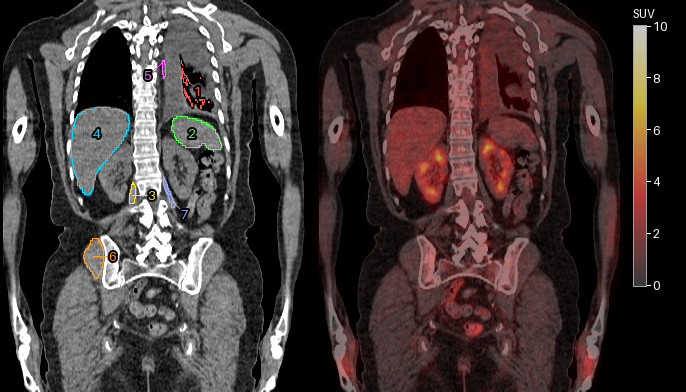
[18F]FDG PET/CT, coronal view; CT on the left, PET fused with CT on the right.
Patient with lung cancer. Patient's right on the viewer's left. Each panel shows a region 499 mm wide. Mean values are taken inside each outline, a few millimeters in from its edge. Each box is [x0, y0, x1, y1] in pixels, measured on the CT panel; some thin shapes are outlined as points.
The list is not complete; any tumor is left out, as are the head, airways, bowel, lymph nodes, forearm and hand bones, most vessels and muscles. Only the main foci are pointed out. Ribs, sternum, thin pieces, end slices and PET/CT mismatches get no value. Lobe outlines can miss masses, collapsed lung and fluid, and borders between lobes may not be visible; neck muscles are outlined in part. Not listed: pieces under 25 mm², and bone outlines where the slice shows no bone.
The plane lies in the back part of the trunk.
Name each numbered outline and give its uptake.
1: left upper lobe
2: spleen, SUVmean 1.4
3: right psoas
4: liver, SUVmean 2.1
5: aorta
6: right gluteus medius, SUVmean 0.8
7: left psoas
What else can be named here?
Left kidney: [162, 137, 196, 198]; SUVmean 3.1
Right kidney: [98, 144, 131, 202]; SUVmean 3.8
Left lower lobe: [205, 105, 209, 110]
Right lower lobe: [75, 47, 131, 115]; SUVmean 0.6
Right upper lobe: outline 113,26 116,26 121,37 126,39 126,46 108,48 100,57 94,59 85,67 100,36; SUVmean 0.6
Left deep back muscles: [148, 0, 164, 22]; SUVmean 1.1
Right deep back muscles: [116, 221, 142, 247] and [127, 4, 142, 23]; SUVmean 1.0
Left gluteus maximus: [196, 272, 243, 391] and [185, 362, 192, 368]; SUVmean 0.7
Right gluteus maximus: [54, 266, 99, 391]; SUVmean 0.6
Left gluteus medius: [202, 244, 224, 282]; SUVmean 0.8
Left ilium: [182, 238, 212, 293]; SUVmean 1.4
Left ischium: [186, 343, 191, 353]
Left hip bone: [180, 323, 185, 331]
Right ilium: [100, 234, 120, 288]; SUVmean 1.7
Right ischium: [105, 341, 109, 350]
Sacrum: [118, 251, 185, 288]; SUVmean 1.3
Left humerus: [270, 105, 282, 136]; SUVmean 0.8
Right humerus: [12, 116, 26, 143]; SUVmean 0.7
Left scapula: outline 188,4 193,8 205,8 208,4 214,6 211,18 220,23 223,30 223,38 229,43 230,50 227,52 223,50 222,34 219,26 211,23 212,21 202,14 194,16; SUVmean 0.8
Right scapula: outline 97,11 102,11 101,14 100,14 99,15 99,16 98,16 97,17 97,18 96,19 97,22 96,22 95,23 95,25 94,25 93,26 92,29 87,29 86,30 86,31 84,31 83,32 83,33 81,33 80,34 79,37 78,37 76,39 76,44 75,45 75,48 73,51 73,55 72,56 72,57 71,57 70,58 70,59 67,59 67,58 66,57 66,51 67,51 68,50 68,49 69,49 70,48 70,47 73,47 74,46 74,43 75,43 76,42 76,38 77,37 77,36 78,36 79,35 80,32 81,32 82,31 82,30 84,30 85,29 84,26 85,26 85,27 86,28 89,28 90,27 90,26 91,26 92,25 92,24 94,22 94,21 95,21 96,20 96,17 97,16
Vertebrae (parts of 16 levels): [143, 6, 146, 12] and [143, 17, 150, 25] and [129, 23, 135, 29] and [136, 24, 159, 37] and [133, 36, 142, 44] and [150, 36, 156, 44] and [136, 47, 140, 57] and [149, 51, 151, 59] and [135, 66, 152, 78] and [134, 79, 154, 93] and [134, 94, 154, 108] and [135, 109, 154, 121] and [133, 124, 156, 138] and [133, 141, 157, 157] and [134, 158, 159, 177] and [136, 178, 160, 194] and [130, 201, 151, 226] and [158, 201, 167, 226] and [140, 214, 145, 224] and [164, 214, 171, 226] and [176, 223, 180, 228] and outline 153,225 156,225 160,233 165,233 165,243 159,239 156,233 146,239 145,236 151,232 and [167, 233, 170, 241] and outline 152,238 154,238 160,246 164,246 165,248 167,246 165,252 164,250 159,250 154,245 147,248 146,250 139,250 138,246 143,248 145,244; SUVmean 1.6
Right ribs: [103, 15, 114, 23] and [115, 21, 127, 27] and [88, 32, 98, 44] and [124, 32, 131, 38] and [130, 45, 134, 53] and [82, 47, 88, 57] and [132, 60, 135, 70] and [77, 62, 82, 72] and [132, 73, 135, 83] and [75, 77, 79, 87] and [133, 90, 134, 98] and [73, 92, 76, 102] and [69, 111, 73, 125] and [66, 141, 69, 151] and [69, 167, 72, 179] and [79, 197, 81, 203]
Left ribs: outline 176,8 187,9 195,17 196,20 188,16 187,14 182,14 181,12 172,12 173,9 and [161, 23, 167, 27] and [200, 28, 208, 38] and [157, 36, 161, 42] and [207, 43, 213, 52] and [154, 47, 157, 57] and [212, 58, 217, 67] and [152, 62, 156, 72] and [213, 71, 217, 82] and [152, 75, 155, 82] and [214, 88, 219, 102] and [218, 111, 222, 123] and [224, 139, 229, 149] and [227, 167, 229, 177] and [225, 195, 227, 198]
Increased uptake in or close to the left kidney lies at [166, 143, 177, 155], [180, 180, 187, 190] and [185, 171, 189, 177]; highest among them: peak SUV 6.8 in this picture. Increased uptake in or close to the right kidney lies at [104, 163, 111, 173], [109, 188, 119, 194] and [118, 150, 126, 164]; brightest of these: peak SUV 6.6 in this picture.